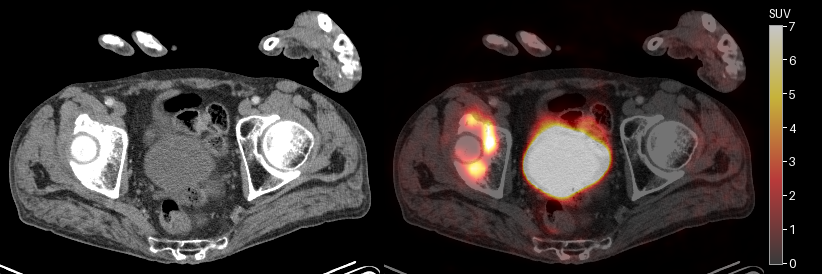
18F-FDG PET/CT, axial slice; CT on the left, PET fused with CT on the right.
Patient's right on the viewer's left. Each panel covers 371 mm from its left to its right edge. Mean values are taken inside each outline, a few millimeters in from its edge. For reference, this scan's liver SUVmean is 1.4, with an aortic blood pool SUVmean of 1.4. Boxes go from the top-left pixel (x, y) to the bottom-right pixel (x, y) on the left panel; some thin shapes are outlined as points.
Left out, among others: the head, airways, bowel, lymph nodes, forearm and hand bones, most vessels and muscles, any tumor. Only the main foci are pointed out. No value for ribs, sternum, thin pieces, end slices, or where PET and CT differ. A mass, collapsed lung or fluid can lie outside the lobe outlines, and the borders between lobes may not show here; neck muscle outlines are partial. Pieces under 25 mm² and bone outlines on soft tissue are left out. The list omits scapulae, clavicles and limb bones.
The slice passes through the pelvis.
Left iliac artery: (252, 95) to (260, 103). Right iliac artery at (106, 98) to (114, 105). Left iliac vein at (238, 100) to (251, 114). Right iliac vein: (113, 101) to (125, 116). Left gluteus maximus, outline (349, 183) (357, 184) (360, 192) (359, 200) (352, 205) (290, 220) (243, 245) (235, 242) (236, 230) (276, 201) (307, 190), mean SUV 0.2. The right gluteus maximus is at (27, 197) to (145, 248), mean SUV 0.2. The left gluteus medius is at (324, 130) to (354, 182), mean SUV 0.5. Right gluteus medius (13, 130) to (43, 192): mean SUV 0.4. The left gluteus minimus is at (309, 117) to (332, 174), mean SUV 0.5. Right gluteus minimus, (41, 140) to (80, 186), mean SUV 0.3. Left iliopsoas muscle, (258, 90) to (291, 114), mean SUV 0.0. The right iliopsoas muscle is at (72, 92) to (112, 122), mean SUV 1.0. Left pelvic bone (236, 115) to (299, 200): mean SUV 0.0. Right pelvic bone, (70, 113) to (126, 197), mean SUV 0.4 outside the foci. The sacrum is at (149, 237) to (226, 259), mean SUV 0.3.
A focus of increased uptake lies in the right pelvic bone, at (98, 121) to (111, 152); peak above the display maximum of SUV 7. There is a focus of increased uptake in the right pelvic bone (SUV up to 6.0 here), at (84, 161) to (100, 175). There is a focus of increased uptake at the edge of the right pelvic bone (SUV up to 5.1 here), at (84, 115) to (93, 123).
There is also increased uptake at (139, 123) to (226, 198) (peak above the display maximum of SUV 7).